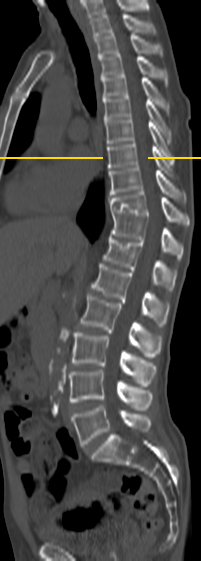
Sagittal CT along the spine; the yellow line, broken over the vertebra, marks the level of the next picture.
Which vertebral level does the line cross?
The line runs through the body of T8.
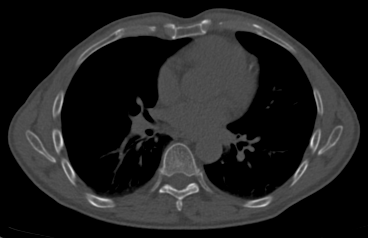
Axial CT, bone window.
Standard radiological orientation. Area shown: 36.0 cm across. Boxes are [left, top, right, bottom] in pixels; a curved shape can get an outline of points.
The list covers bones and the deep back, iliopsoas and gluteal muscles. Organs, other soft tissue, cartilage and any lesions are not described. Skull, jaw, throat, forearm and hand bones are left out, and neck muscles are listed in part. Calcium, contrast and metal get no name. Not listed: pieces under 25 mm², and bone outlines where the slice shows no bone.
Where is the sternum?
At [171, 22, 206, 38].
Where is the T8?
At [162, 143, 197, 176] and [158, 185, 197, 199].
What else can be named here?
Left rib 4: [253, 24, 294, 51]
Right rib 9: [150, 175, 161, 191]
Right rib 5: [52, 92, 62, 117]
Right rib 8: [88, 194, 114, 207]
Left rib 5: [314, 89, 322, 114]
Left rib 8: [243, 197, 271, 207]
Right rib 6: [52, 129, 62, 153]
Left rib 9: [197, 173, 211, 193]
Right scapula: [26, 130, 55, 162]
Right rib 7: [61, 160, 74, 185]
Left paraspinal muscles: [185, 197, 228, 216]
Left scapula: [318, 126, 342, 154]
Part of T7: [177, 200, 181, 210]
Left rib 7: [289, 160, 307, 187]
Right rib 4: outline 118,29 122,29 121,36 101,45 81,60 79,64 75,65 78,57 86,49 98,41 104,40
Left rib 6: [309, 129, 319, 153]
Right paraspinal muscles: [137, 195, 174, 216]